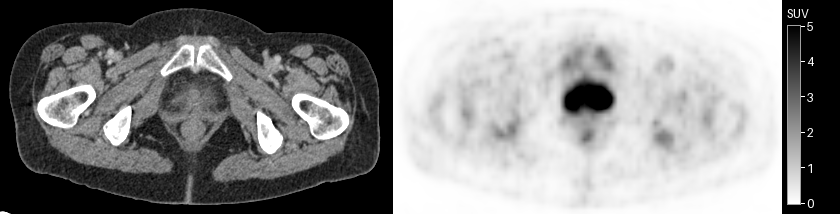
PET/CT with FDG, transverse slice; CT on the left, PET in inverted gray scale on the right.
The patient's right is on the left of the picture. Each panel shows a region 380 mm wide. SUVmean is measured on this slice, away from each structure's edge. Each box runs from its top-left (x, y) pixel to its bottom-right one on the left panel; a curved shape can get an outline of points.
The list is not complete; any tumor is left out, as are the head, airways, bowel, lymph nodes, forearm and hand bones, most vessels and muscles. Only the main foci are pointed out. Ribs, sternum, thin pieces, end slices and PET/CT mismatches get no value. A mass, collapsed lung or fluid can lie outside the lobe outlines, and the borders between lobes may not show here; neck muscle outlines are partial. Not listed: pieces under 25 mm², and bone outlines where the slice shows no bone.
The slice passes through the pelvis.
Structures:
- Urinary bladder: (172, 83) to (215, 107); peak above SUV 5, the top of the scale
- Left gluteus maximus: (216, 143) to (338, 182); SUVmean 0.6
- Right gluteus maximus: (48, 131) to (169, 173); SUVmean 0.7
- Left iliopsoas: (289, 67) to (317, 90); SUVmean 0.9
- Right iliopsoas: (76, 61) to (100, 82); SUVmean 0.8
- Left ischium: (256, 112) to (281, 153); SUVmean 1.9
- Left pubic bone: (198, 43) to (232, 80); SUVmean 2.4
- Right ischium: (104, 106) to (131, 145); SUVmean 1.8
- Right pubic bone: (161, 44) to (194, 76); SUVmean 2.1
- Left femur: (291, 93) to (348, 139); SUVmean 0.9
- Right femur: (38, 85) to (95, 127); SUVmean 0.9